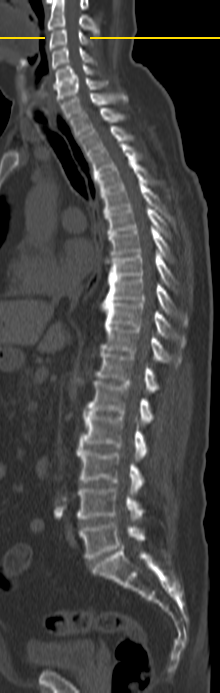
The yellow line on this side view shows where the following axial slice lies.
Level: C3.
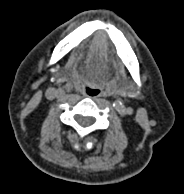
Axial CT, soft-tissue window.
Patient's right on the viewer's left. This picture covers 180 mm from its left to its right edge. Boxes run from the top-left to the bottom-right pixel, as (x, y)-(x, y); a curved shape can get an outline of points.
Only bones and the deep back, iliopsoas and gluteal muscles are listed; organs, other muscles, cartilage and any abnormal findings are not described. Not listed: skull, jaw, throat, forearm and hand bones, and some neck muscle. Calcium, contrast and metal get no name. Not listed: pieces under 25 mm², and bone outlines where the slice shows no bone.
On this slice:
- C3 vertebra: (61, 99)-(107, 137)